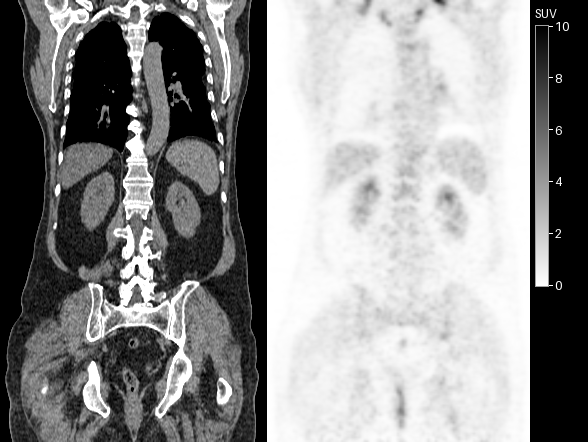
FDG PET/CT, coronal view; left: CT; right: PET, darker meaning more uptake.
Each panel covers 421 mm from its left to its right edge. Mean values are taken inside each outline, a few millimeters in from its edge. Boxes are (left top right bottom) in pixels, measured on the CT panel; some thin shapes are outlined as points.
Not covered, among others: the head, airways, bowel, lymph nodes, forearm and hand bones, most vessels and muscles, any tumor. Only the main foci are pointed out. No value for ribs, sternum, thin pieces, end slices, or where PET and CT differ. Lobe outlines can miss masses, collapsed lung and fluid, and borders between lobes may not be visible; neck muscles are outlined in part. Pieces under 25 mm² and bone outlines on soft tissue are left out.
The plane lies in the back part of the trunk.
Anatomy and uptake:
Left kidney: (165 180 199 237); SUVmean 2.2, above the liver
Right kidney: (80 172 114 229); SUVmean 2.4, above the liver
Liver: (60 142 112 188); SUVmean 1.9
Left lower lobe: (162 60 215 139) and (167 92 172 100); SUVmean 0.5, well below the liver
Right lower lobe: (64 62 131 151); SUVmean 0.5, well below the liver
Left upper lobe: (148 13 204 80); SUVmean 0.4, well below the liver
Right upper lobe: (73 22 128 78); SUVmean 0.4, well below the liver
Spleen: (165 139 218 194); SUVmean 1.8, similar to the liver
Aorta: (143 43 169 154); SUVmean 1.4, below the liver
Pulmonary artery: (176 82 180 89)
Right deep back muscles: (111 0 126 5) and (110 279 117 286) and (111 257 116 261)
Left gluteus maximus: (204 421 223 441) and (224 360 238 381); SUVmean 0.7
Right gluteus maximus: (24 322 68 441); SUVmean 0.7
Left gluteus medius: (187 288 230 374); SUVmean 0.9
Right gluteus medius: (60 287 91 349); SUVmean 1.0
Left psoas: outline 153,214 155,215 159,227 164,234 164,239 166,240 166,244 164,246 162,246 157,239 157,230 153,226 153,219 151,218 151,215
Right psoas: (110 204 121 227); SUVmean 0.7
Left hip bone: outline 184,281 197,281 197,286 185,298 182,311 184,338 181,351 190,361 191,372 186,381 183,382 180,396 177,400 168,406 161,417 157,417 155,408 165,396 169,367 179,349 179,345 174,340 167,338 172,317 170,302; SUVmean 1.4
Right hip bone: (83 361 109 417); SUVmean 1.1
Right ilium: (87 283 102 340); SUVmean 1.6
Sacrum: (102 300 170 336); SUVmean 1.5
Left clavicle: (182 0 186 3)
Right clavicle: (75 0 91 10)
Left femur: (217 376 230 404); SUVmean 0.5
Right femur: (41 386 46 394)
Left humerus: (205 0 231 10); SUVmean 0.5
Right humerus: (45 0 67 16); SUVmean 0.9
Left scapula: outline 206,4 213,9 224,11 222,36 227,47 229,60 228,96 224,102 222,102 221,98 225,78 222,52 215,28 207,14 and (187 0 197 10); SUVmean 1.3
Right scapula: outline 67,6 72,9 79,6 84,7 87,11 87,20 84,23 73,21 63,32 59,41 55,54 52,81 55,109 51,111 49,108 52,80 51,62 57,32 51,23 50,17 56,17 64,13; SUVmean 1.2
Vertebrae (parts of 15 levels): (124 0 145 8) and (139 4 155 23) and (110 6 129 18) and (126 26 145 38) and (128 39 145 53) and (129 54 142 66) and (132 67 139 76) and (134 79 138 81) and (132 129 141 143) and (129 144 143 160) and (125 163 149 179) and (123 182 152 203) and (125 204 147 218) and (113 225 133 257) and (139 227 152 254) and outline 146,245 149,245 151,255 155,255 158,251 161,254 159,257 148,257 145,260 147,264 145,276 140,272 139,264 134,263 133,271 127,278 124,271 125,266 132,261 132,258 143,257 and (121 247 126 257) and outline 150,268 152,268 152,278 147,281 149,286 144,291 142,291 139,283 135,282 127,293 124,293 121,283 126,285 135,275 145,279 and (120 270 123 278) and (141 283 164 301) and (118 285 131 301); SUVmean 2.0
Right ribs: (92 9 107 20) and (121 24 125 31) and (76 32 82 42) and (69 49 73 57) and (67 64 72 70) and (65 75 70 85) and (64 90 69 98) and (64 105 68 115) and (61 125 64 138) and (59 152 61 164) and (56 184 58 194) and (54 223 56 227)
Left ribs: (154 4 164 10) and (181 17 192 25) and (146 22 149 29) and (198 32 204 40) and (204 45 209 53) and (206 58 211 66) and (207 75 211 83) and (207 92 213 102) and (212 110 216 121) and (217 133 222 143) and (220 161 223 171) and (222 191 225 201)
On PET there is increased uptake at (177 193 185 201), in or next to the left kidney (peak SUV 5.6 in this picture). On PET there is increased uptake at (98 184 105 190), in or next to the right kidney (peak SUV 5.0 in this picture).
There is a focus of increased uptake in the lower neck, left of the midline, next to the left clavicle (peak SUV 8.6 in this picture), at (164 0 180 8). A focus of increased uptake lies in the lower neck or upper chest, left of the midline, next to the spine and the left upper lobe, at (147 7 156 21); peak SUV 5.5 in this picture. A focus of increased uptake lies in the lower neck, right of the midline, next to a right rib and the right clavicle, at (90 0 104 14); peak SUV 5.0 in this picture. A focus of increased uptake lies in the lower neck or upper chest, right of the midline, next to the spine and the right upper lobe, at (112 15 123 25); peak SUV 4.0 in this picture. Focal uptake in the chest, left of the midline, next to the left lower lobe and the pulmonary artery, at (169 84 175 91): peak SUV 3.3 in this picture.
There is increased uptake outside the named organs at (132 406 135 413) (peak SUV 4.8 in this picture).